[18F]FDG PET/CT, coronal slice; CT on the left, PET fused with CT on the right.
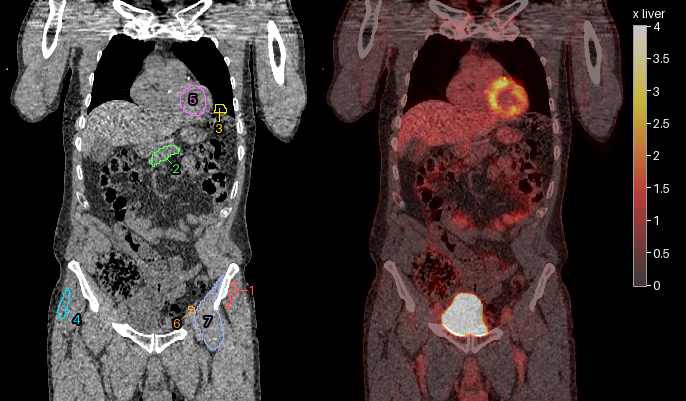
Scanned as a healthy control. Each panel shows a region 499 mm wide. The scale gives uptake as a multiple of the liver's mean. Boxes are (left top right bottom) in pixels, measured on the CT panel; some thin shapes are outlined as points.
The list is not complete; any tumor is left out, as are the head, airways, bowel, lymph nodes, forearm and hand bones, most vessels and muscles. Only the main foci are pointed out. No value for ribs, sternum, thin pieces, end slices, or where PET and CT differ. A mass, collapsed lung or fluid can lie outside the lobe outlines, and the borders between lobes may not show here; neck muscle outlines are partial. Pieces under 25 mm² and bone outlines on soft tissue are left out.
The plane lies in the front part of the trunk.
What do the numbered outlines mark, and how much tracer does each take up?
1: left gluteus minimus, mean uptake 0.2 times the liver's
2: pancreas, mean uptake 0.6 times the liver's
3: left lower lobe
4: right gluteus medius, mean uptake 0.3 times the liver's
5: left ventricle, mean uptake 1.4 times the liver's
6: left external iliac or femoral artery
7: left iliopsoas, mean uptake 0.3 times the liver's
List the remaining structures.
Urinary bladder: (128 310 162 333); peak above 4 times the liver's mean, the top of the scale
Gallbladder: (89 140 112 163); mean uptake 0.5 times the liver's
Liver: (81 101 179 157); here 1.0 times the whole liver's mean
Right middle lobe: (88 70 135 112); mean uptake 0.2 times the liver's
Left upper lobe: (172 40 233 116); mean uptake 0.2 times the liver's
Right upper lobe: (96 37 153 74); mean uptake 0.1 times the liver's
Stomach: (138 136 173 156) and (180 127 205 145); mean uptake 0.8 times the liver's
Myocardium: (171 79 212 120); mean uptake 2.2 times the liver's
Right atrium: (130 72 154 106); mean uptake 0.8 times the liver's
Right ventricle: (144 89 181 118); mean uptake 0.9 times the liver's
Aorta: (145 57 164 87); mean uptake 0.8 times the liver's
Right external iliac artery: (118 303 123 308)
Left external iliac or femoral vein: (185 310 193 324)
Right external iliac or femoral vein: (119 307 126 320)
Main pulmonary artery: (166 59 184 84); mean uptake 0.8 times the liver's
Left gluteus medius: (236 297 243 311)
Right gluteus minimus: (71 274 82 311); mean uptake 0.3 times the liver's
Right iliopsoas: (88 281 116 325) and (85 331 105 352); mean uptake 0.3 times the liver's
Left pubic bone: (155 328 184 353); mean uptake 0.4 times the liver's
Left ilium: outline 230,263 235,263 237,271 229,280 225,296 218,301 217,306 214,308 214,303 218,299 220,287; mean uptake 0.3 times the liver's
Right pubic bone: outline 115,323 126,325 134,334 140,337 152,335 151,352 148,352 129,337 122,336 116,330; mean uptake 0.5 times the liver's
Right ilium: outline 73,261 78,263 79,270 88,289 95,297 96,309 93,309 90,301 82,295 80,282 76,274 68,267 68,263; mean uptake 0.3 times the liver's
Left clavicle: (175 0 210 28); mean uptake 0.3 times the liver's
Right clavicle: (113 0 153 30); mean uptake 0.3 times the liver's
Left humerus: (268 20 284 85); mean uptake 0.2 times the liver's
Right humerus: (42 0 64 58); mean uptake 0.2 times the liver's
Sternum: (144 20 183 39)
Right ribs: (124 23 133 37) and (108 32 116 39) and (97 51 101 60) and (90 73 93 84) and (85 95 90 106) and (80 117 84 128) and (76 138 81 150) and (77 165 81 179) and (77 192 85 205)
Left ribs: (192 26 201 40) and (211 38 217 44) and (224 57 228 65) and (230 78 234 88) and (232 98 237 110) and (237 121 241 132) and (238 146 243 159) and (230 183 236 198) and (222 209 229 216)
On PET there is increased uptake at (125 293 171 336), in or next to the urinary bladder (peak above 4 times the liver's mean, the top of the scale). The bladder's uptake reaches beyond its CT outline.